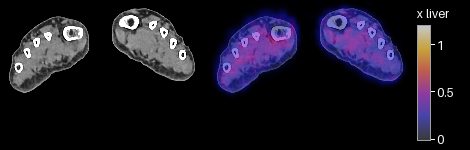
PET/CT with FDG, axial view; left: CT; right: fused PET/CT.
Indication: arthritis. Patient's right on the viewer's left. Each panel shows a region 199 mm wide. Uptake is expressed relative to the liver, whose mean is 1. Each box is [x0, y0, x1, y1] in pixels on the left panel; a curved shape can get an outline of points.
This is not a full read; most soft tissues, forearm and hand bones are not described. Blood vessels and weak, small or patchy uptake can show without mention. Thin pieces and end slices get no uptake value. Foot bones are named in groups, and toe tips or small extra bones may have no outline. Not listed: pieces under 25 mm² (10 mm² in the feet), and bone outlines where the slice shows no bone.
Ankle or foot level.
Outlined structures:
Left metatarsal bones: [119, 16, 139, 29] and [160, 27, 167, 37] and [169, 38, 176, 47] and [149, 21, 158, 29] and [179, 50, 185, 60]
Right metatarsal bones: [62, 25, 82, 41] and [14, 62, 22, 72] and [23, 48, 30, 57] and [43, 31, 52, 40] and [33, 38, 39, 47]; mean uptake 0.2 times the liver's